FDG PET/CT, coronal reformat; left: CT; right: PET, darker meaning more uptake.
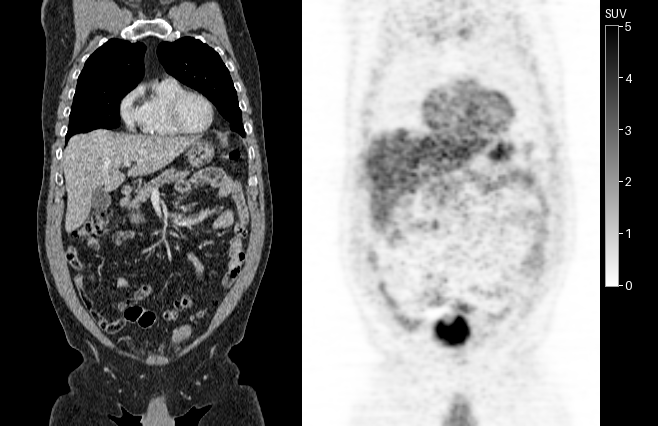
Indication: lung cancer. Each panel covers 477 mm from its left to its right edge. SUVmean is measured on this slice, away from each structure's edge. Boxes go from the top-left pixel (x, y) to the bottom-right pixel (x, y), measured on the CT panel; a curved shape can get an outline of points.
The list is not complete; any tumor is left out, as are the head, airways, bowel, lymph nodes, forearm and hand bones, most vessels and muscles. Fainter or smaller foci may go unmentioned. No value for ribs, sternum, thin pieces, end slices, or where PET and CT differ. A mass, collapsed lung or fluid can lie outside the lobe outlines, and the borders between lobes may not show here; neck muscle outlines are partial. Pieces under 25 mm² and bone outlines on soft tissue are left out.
The plane lies in the front part of the trunk.
Gallbladder, (91, 188) to (110, 209), SUVmean 1.8. The liver is at (63, 129) to (196, 230), SUVmean 2.7. The right middle lobe is at (65, 88) to (130, 142), SUVmean 0.4. Left upper lobe, (157, 38) to (243, 136), SUVmean 0.4. The right upper lobe is at (76, 39) to (144, 91), SUVmean 0.4. Pancreas, outline (165, 169) (186, 171) (187, 174) (182, 177) (176, 177) (169, 183) (155, 187) (144, 200) (140, 200) (137, 203) (138, 207) (133, 207) (132, 205) (129, 207) (139, 188) (142, 188) (149, 180) (163, 173) and (131, 214) to (139, 220), SUVmean 1.8. Stomach (187, 141) to (213, 166): SUVmean 2.9; within 1 cm of its outline or inside it: peak SUV 4.6 in this picture. Myocardium, (168, 90) to (213, 134), SUVmean 2.3. The right atrium is at (119, 88) to (141, 130), SUVmean 2.1. Left ventricle (180, 98) to (207, 128): SUVmean 2.0. The right ventricle is at (141, 79) to (182, 136), SUVmean 2.0. The portal and splenic vein is at (123, 163) to (130, 166). Sternum at (130, 19) to (170, 38). Right ribs at (100, 39) to (107, 44) and (82, 54) to (88, 61) and (73, 69) to (80, 78) and (68, 90) to (74, 97) and (64, 107) to (69, 115) and (61, 126) to (67, 136) and (56, 148) to (61, 159) and (56, 173) to (59, 181). Left ribs at (195, 36) to (204, 42) and (214, 47) to (222, 53) and (225, 62) to (232, 70) and (234, 83) to (240, 91) and (239, 101) to (245, 110) and (244, 124) to (251, 134) and (249, 148) to (252, 159).
Further areas of uptake in the abdomen or pelvis: (134, 315) to (166, 344); peak above SUV 5, the top of the scale.